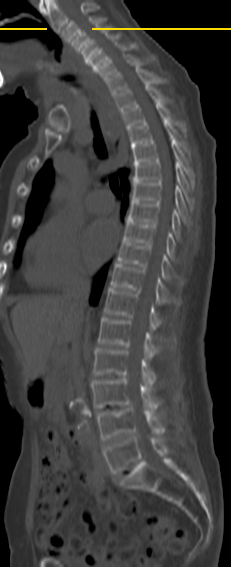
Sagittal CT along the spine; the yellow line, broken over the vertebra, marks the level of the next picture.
The line crosses the C3 vertebral body.
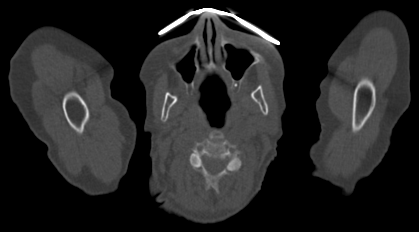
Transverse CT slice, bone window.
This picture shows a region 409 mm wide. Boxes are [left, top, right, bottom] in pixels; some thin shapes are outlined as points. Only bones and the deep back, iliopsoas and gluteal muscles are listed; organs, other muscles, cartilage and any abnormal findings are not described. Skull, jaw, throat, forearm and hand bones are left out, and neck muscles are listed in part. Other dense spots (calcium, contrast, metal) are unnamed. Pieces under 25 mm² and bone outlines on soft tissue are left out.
Labeled structures:
Part of C2: [209, 130, 222, 138]
C3 vertebra: [192, 139, 240, 165]
Part of C4: outline 191,155 200,159 200,163 209,175 222,172 229,161 236,161 239,168 233,171 225,169 227,174 217,179 217,192 213,188 206,189 205,175 201,172 200,166 195,168 191,165 189,160
Left humerus: [351, 76, 375, 134]
Right humerus: [63, 91, 89, 135]